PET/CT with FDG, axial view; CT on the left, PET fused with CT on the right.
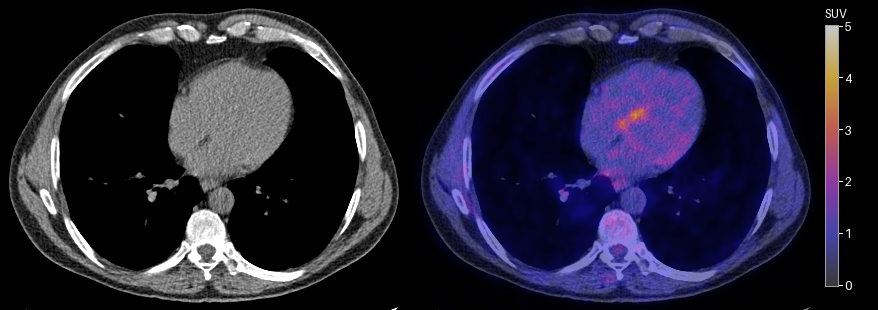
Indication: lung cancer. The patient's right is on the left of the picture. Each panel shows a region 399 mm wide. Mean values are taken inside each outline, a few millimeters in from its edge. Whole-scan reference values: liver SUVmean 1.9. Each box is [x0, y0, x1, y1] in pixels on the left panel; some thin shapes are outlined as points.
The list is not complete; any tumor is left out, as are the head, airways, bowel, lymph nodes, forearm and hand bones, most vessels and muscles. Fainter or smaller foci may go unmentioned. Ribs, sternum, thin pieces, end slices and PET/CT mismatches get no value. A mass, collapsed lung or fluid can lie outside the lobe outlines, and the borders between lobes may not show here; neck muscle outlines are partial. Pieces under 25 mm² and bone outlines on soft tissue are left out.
The slice passes through the chest.
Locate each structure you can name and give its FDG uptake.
| Structure | Location | Uptake |
|---|---|---|
| left lower lobe | [229, 134, 357, 270] | SUVmean 0.4, well below the liver |
| right lower lobe | [59, 148, 202, 268] | SUVmean 0.4, well below the liver |
| right middle lobe | [59, 46, 178, 157] | SUVmean 0.3, well below the liver |
| left upper lobe | [266, 48, 354, 162] | SUVmean 0.2, well below the liver |
| myocardium | outline 266,72 277,72 288,80 294,94 294,114 285,142 277,153 262,164 249,165 246,160 262,152 275,139 283,124 287,108 283,86 277,80 266,80 237,116 219,124 212,134 210,125 252,81 | SUVmean 1.8, similar to the liver |
| left atrium | [187, 138, 245, 176] | SUVmean 1.3, below the liver |
| right atrium | [166, 94, 208, 157] | SUVmean 1.1, below the liver |
| left ventricle | [213, 80, 286, 159] | SUVmean 1.3, below the liver |
| right ventricle | [189, 63, 265, 125] | SUVmean 1.2, below the liver |
| aorta | [209, 188, 234, 213] | SUVmean 1.1, below the liver |
| left deep back muscles | [213, 268, 258, 290] | SUVmean 0.9 |
| right deep back muscles | [158, 266, 202, 288] | SUVmean 1.1 |
| right scapula | [40, 189, 55, 214] | - |
| sternum | [209, 37, 223, 42] | - |
| vertebrae (parts of two levels) | [187, 211, 228, 262] and [189, 249, 200, 259] and [190, 258, 217, 271] and [229, 265, 238, 273] | - |
| right ribs | outline 106,51 109,51 78,81 71,93 62,97 73,75 87,61 and [52, 138, 58, 188] and outline 66,218 74,225 91,249 95,259 103,267 90,259 76,244 67,228 and outline 183,242 187,243 188,251 180,261 162,270 150,271 171,259 180,250 | - |
| left ribs | outline 310,41 328,57 339,72 340,77 336,77 325,65 310,54 316,53 315,49 310,45 and [355, 121, 365, 160] and [340, 189, 359, 234] and outline 228,242 244,260 260,269 283,274 302,271 285,281 252,275 242,271 225,253 | - |